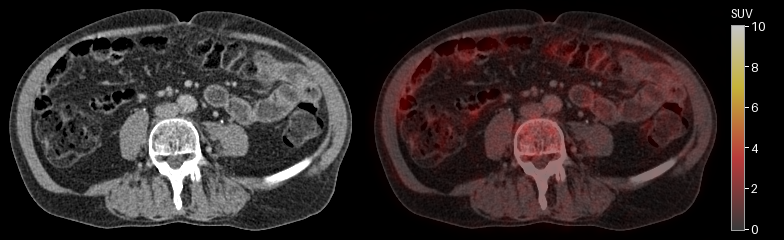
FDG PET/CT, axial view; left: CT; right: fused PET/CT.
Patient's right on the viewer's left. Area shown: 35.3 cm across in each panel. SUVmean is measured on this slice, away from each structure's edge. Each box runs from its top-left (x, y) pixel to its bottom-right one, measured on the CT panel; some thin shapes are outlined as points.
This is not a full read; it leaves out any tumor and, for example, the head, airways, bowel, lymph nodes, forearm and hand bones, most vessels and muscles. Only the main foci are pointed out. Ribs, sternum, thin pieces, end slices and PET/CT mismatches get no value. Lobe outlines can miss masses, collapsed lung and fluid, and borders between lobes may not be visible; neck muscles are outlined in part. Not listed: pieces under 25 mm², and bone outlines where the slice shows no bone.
Lower abdomen, at the iliac crests.
| Structure | Location | Uptake |
|---|---|---|
| aorta | (185, 96) to (194, 108) | - |
| left common iliac artery | (188, 101) to (196, 111) | - |
| right common iliac artery | (178, 99) to (184, 105) | - |
| inferior vena cava | (155, 103) to (177, 117) | SUVmean 1.2 |
| left deep back muscles | (186, 176) to (247, 219) | SUVmean 0.7 |
| right deep back muscles | (108, 176) to (171, 217) | SUVmean 0.7 |
| left psoas | (208, 123) to (247, 155) | SUVmean 0.8 |
| right psoas | (120, 113) to (147, 157) | SUVmean 1.1 |
| left ilium | outline (315, 153) (310, 163) (296, 174) (270, 185) (263, 183) (266, 176) (288, 169) | - |
| vertebrae (parts of two levels) | (149, 119) to (205, 208) and (194, 166) to (201, 178) | SUVmean 1.8 |